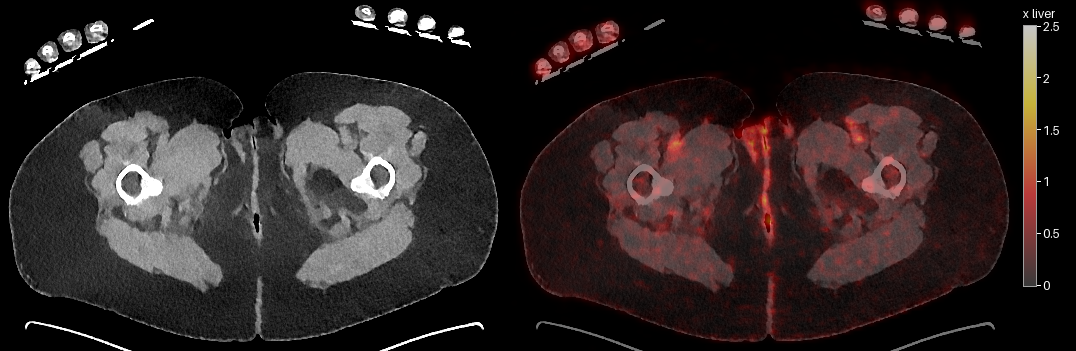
PET/CT with FDG, axial view; CT on the left, PET fused with CT on the right.
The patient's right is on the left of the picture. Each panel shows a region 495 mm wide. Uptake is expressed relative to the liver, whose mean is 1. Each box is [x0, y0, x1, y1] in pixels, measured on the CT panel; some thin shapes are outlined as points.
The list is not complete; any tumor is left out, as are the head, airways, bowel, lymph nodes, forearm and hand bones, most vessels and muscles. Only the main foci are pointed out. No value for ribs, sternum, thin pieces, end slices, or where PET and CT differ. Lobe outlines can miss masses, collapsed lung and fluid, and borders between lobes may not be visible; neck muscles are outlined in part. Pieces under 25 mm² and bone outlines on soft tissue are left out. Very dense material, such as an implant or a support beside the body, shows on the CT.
Level of the upper thighs, below the pelvic bones.
Left gluteus maximus, [304, 208, 410, 284], mean uptake 0.2 times the liver's. The right gluteus maximus is at [103, 218, 216, 281], mean uptake 0.2 times the liver's. Left femur, [351, 156, 395, 198], mean uptake 0.4 times the liver's. The right femur is at [116, 162, 162, 204], mean uptake 0.3 times the liver's.